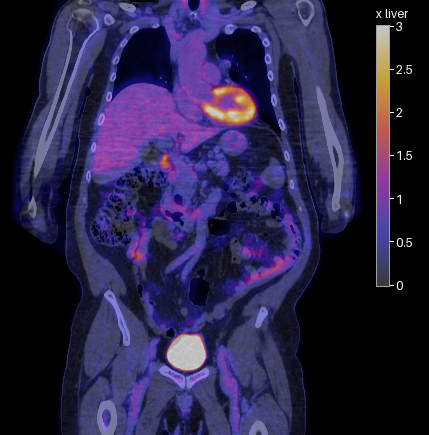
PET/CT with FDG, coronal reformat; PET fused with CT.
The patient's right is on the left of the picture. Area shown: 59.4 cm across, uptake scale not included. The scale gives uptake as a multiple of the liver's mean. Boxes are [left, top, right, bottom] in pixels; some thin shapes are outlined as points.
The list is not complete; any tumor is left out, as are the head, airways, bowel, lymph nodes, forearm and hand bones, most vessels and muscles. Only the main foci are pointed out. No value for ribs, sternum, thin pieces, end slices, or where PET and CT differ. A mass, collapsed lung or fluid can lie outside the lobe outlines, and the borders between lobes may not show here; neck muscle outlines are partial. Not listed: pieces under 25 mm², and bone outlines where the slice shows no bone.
The plane lies in the middle of the trunk.
Urinary bladder [168, 335, 205, 371]: peak over 3 x liver, where the scale ends. Gallbladder: [144, 154, 155, 167]. Liver [92, 83, 220, 185]: mean uptake on this slice 1.0 times the whole liver's mean. Right middle lobe, [114, 69, 171, 96], mean uptake 0.4 times the liver's. Left upper lobe, [215, 32, 279, 132], mean uptake 0.2 times the liver's. Right upper lobe, [118, 29, 171, 74], mean uptake 0.2 times the liver's. The pancreas is at [174, 170, 195, 203] and [213, 155, 228, 176] and [187, 166, 190, 169], mean uptake 0.6 times the liver's. Spleen: [261, 160, 283, 188]. Stomach [218, 132, 247, 157]: mean uptake 0.8 times the liver's. The left thyroid lobe is at [197, 3, 206, 15]. The right thyroid lobe is at [180, 1, 190, 14]. The myocardium is at outline 221,85 234,85 249,94 254,107 251,121 243,125 219,125 209,121 203,110 203,105 215,119 220,119 223,122 237,122 246,115 247,105 243,95 233,90 215,93 213,89, mean uptake 2.0 times the liver's. Right atrium, [173, 85, 202, 118], mean uptake 0.9 times the liver's. Left ventricle, [203, 91, 246, 121], mean uptake 1.9 times the liver's. Aorta, [178, 42, 207, 103] and [191, 224, 204, 251], mean uptake 0.9 times the liver's. The left common iliac artery is at outline 197,252 198,255 195,263 189,269 183,279 182,272 185,268 185,265. The left external iliac or femoral artery is at [221, 346, 226, 355]. The left femoral artery is at [232, 378, 236, 387]. Right common iliac artery outline 187,249 191,249 194,252 172,270 166,271 168,264: mean uptake 0.7 times the liver's. Right external iliac artery at [150, 338, 158, 345]. Left external iliac or femoral vein, [217, 353, 230, 384], mean uptake 0.9 times the liver's. Right external iliac or femoral vein: [149, 344, 155, 358]. Portal and splenic vein, outline 173,157 176,157 177,160 193,171 196,174 196,178 191,178 189,174 183,170 176,169 173,162 and [158, 139, 173, 148] and [207, 161, 214, 167], mean uptake 0.6 times the liver's. Pulmonary artery [203, 64, 220, 84]: mean uptake 0.9 times the liver's. The right gluteus medius is at [85, 311, 106, 359], mean uptake 0.3 times the liver's. The right gluteus minimus is at [108, 303, 118, 343], mean uptake 0.3 times the liver's. Left iliopsoas, [227, 313, 255, 384], mean uptake 0.3 times the liver's. Right iliopsoas, [115, 305, 148, 396], mean uptake 0.3 times the liver's. Left pubic bone [186, 368, 208, 389]: mean uptake 0.8 times the liver's. The left ilium is at [256, 306, 267, 327], mean uptake 0.5 times the liver's. Right ilium, outline 108,290 114,294 126,324 129,334 127,345 122,342 124,337 118,324 115,308 105,296, mean uptake 0.6 times the liver's. Right pubic bone, [160, 366, 184, 387], mean uptake 0.8 times the liver's. Left clavicle at [241, 0, 255, 9]. Right clavicle: [121, 3, 134, 12]. Left femur [249, 420, 267, 434]: mean uptake 0.3 times the liver's. Right femur, [97, 400, 116, 434], mean uptake 0.4 times the liver's. Left humerus, outline 317,86 319,86 325,101 326,112 343,158 338,199 339,207 337,210 333,210 332,207 334,191 333,166 318,102 and [296, 0, 313, 25], mean uptake 0.2 times the liver's. Right humerus outline 79,7 86,7 96,16 98,28 84,44 60,118 42,163 35,175 38,142 48,118 68,55 70,43 68,21 74,10 and [28, 198, 36, 216]: mean uptake 0.2 times the liver's. Right scapula, [104, 15, 113, 24] and [79, 0, 89, 6], mean uptake 0.3 times the liver's. Right ribs: [154, 23, 158, 27] and [130, 26, 137, 33] and [121, 40, 126, 46] and [114, 56, 119, 63] and [110, 73, 115, 81] and [107, 92, 111, 100] and [98, 113, 104, 125] and [91, 142, 95, 151] and [86, 171, 90, 181]. The left ribs are at [225, 23, 236, 33] and [251, 26, 260, 31] and [262, 38, 269, 46] and [265, 54, 270, 63] and [268, 72, 273, 80] and [271, 95, 275, 104] and [279, 119, 284, 129] and [285, 151, 289, 160] and [290, 180, 293, 188].
A focus of increased uptake lies in the lower chest or upper abdomen, right of the midline, at [163, 155, 167, 162]; peak uptake 2.3 times the liver's mean.